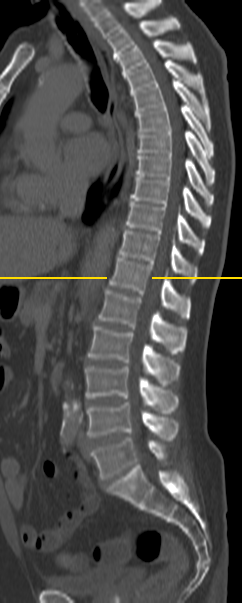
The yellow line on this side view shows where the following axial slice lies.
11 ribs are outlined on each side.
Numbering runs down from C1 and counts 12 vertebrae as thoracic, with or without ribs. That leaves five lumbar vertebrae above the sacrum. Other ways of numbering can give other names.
The slice is at T12.
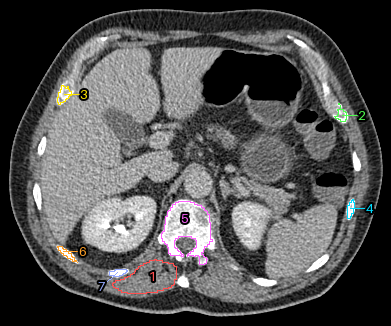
CT, axial slice, soft-tissue window.
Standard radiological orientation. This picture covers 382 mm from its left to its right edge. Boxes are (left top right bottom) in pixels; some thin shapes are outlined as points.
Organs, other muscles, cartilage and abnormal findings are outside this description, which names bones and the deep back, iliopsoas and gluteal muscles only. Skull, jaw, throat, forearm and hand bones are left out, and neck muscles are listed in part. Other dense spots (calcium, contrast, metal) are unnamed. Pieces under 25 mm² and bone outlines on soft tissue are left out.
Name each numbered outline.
1: right deep back muscles
2: left 7th rib
3: right 7th rib
4: left 9th rib
5: T12 vertebra
6: right 10th rib
7: right 11th rib
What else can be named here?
Part of T11: (178 276 187 286)
Left 8th rib: (354 152 359 170)
Left 10th rib: (307 254 328 270)
Left 11th rib: (255 279 276 285)
Right 8th rib: (38 137 45 153)
Right 9th rib: (33 185 40 207)
Left deep back muscles: (192 263 256 299)